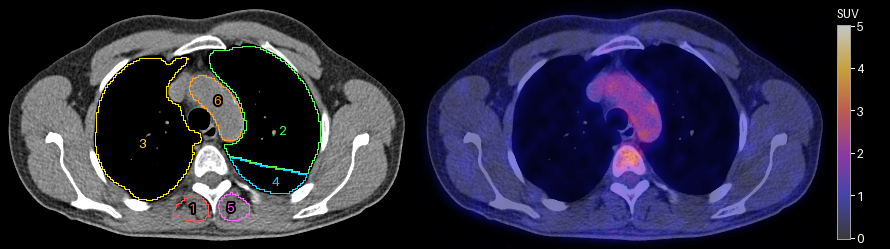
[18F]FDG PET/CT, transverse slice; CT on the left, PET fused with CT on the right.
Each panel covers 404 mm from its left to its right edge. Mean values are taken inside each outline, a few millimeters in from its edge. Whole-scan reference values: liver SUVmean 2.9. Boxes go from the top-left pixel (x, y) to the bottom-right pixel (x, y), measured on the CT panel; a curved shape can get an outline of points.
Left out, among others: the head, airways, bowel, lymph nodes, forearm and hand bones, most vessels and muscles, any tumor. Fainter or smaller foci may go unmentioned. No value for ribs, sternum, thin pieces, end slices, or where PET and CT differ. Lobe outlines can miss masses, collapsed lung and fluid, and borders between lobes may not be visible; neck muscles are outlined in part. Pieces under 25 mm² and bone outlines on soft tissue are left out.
The slice passes through the chest.
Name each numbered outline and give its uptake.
1: right deep back muscles, SUVmean 0.8
2: left upper lobe, SUVmean 0.4, well below the liver
3: right upper lobe, SUVmean 0.4, well below the liver
4: left lower lobe, SUVmean 0.5, well below the liver
5: left deep back muscles, SUVmean 0.7
6: aorta, SUVmean 1.9, below the liver
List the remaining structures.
Left scapula: outline (361, 134) (367, 134) (368, 141) (356, 149) (351, 172) (327, 201) (327, 209) (321, 213) (295, 217) (302, 209) (327, 197) (344, 180) (352, 160) (353, 140); SUVmean 0.8
Right scapula: outline (49, 133) (56, 133) (62, 138) (63, 164) (78, 189) (88, 198) (111, 206) (120, 216) (100, 208) (81, 208) (72, 204) (77, 193) (61, 165) (58, 145) (46, 141); SUVmean 0.6
Sternum: (175, 36) to (225, 55)
Vertebra: (195, 146) to (226, 176) and outline (226, 183) (229, 183) (229, 186) (215, 201) (214, 211) (210, 201) (192, 188) (195, 184) (203, 184) (209, 189) (215, 189) (219, 184); SUVmean 2.4
Right ribs: (99, 60) to (126, 91) and (90, 152) to (104, 182) and (125, 200) to (149, 209)
Left ribs: (262, 42) to (298, 72) and (321, 113) to (328, 149) and (292, 184) to (311, 200)